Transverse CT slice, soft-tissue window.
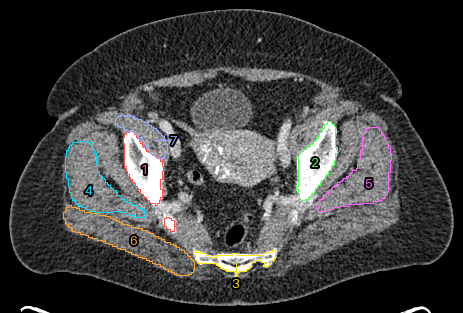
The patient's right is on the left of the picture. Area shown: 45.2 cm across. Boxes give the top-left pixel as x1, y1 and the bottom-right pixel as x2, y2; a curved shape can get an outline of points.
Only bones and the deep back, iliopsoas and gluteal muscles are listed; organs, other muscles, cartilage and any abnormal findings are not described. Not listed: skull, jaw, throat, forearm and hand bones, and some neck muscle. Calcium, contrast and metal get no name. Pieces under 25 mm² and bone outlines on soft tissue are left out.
Pelvis.
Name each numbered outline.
1: right ilium
2: left ilium
3: sacrum
4: right gluteus medius
5: left gluteus medius
6: right gluteus maximus
7: right iliopsoas
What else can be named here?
Left gluteus maximus: x1=279 y1=205 x2=395 y2=266
Left gluteus minimus: outline 349,122 359,128 355,152 344,171 331,183 325,184 326,176 342,151 343,127
Right gluteus minimus: x1=100 y1=136 x2=137 y2=195
Left iliopsoas: x1=289 y1=102 x2=343 y2=154